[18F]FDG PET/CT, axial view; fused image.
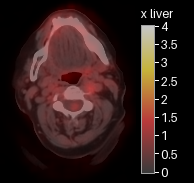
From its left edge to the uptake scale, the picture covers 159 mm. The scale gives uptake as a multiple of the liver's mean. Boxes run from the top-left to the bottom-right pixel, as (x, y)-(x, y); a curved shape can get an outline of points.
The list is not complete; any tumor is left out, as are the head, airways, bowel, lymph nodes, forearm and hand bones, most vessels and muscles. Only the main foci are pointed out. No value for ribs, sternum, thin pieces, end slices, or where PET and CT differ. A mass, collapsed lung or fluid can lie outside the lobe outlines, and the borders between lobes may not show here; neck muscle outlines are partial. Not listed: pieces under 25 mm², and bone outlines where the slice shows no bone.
Level of the upper cervical spine.
[{"structure": "cervical vertebrae (parts of two levels)", "location": "(65, 86)-(79, 98) and (70, 91)-(91, 120) and (54, 102)-(70, 115)"}]